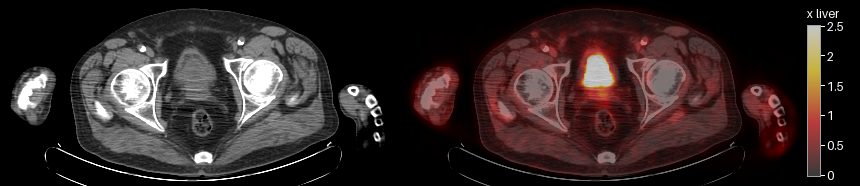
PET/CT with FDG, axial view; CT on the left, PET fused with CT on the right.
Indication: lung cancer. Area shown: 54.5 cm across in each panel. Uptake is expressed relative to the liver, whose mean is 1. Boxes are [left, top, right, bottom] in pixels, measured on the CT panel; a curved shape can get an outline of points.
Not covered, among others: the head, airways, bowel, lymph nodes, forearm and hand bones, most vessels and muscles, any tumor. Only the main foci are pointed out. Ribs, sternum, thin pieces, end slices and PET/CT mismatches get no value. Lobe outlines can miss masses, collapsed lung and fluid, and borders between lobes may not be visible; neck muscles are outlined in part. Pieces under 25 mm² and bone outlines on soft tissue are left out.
The slice passes through the pelvis.
| Structure | Location | Uptake |
|---|---|---|
| bladder | [174, 48, 215, 87] | peak above the display maximum of 2.5 x liver |
| left external iliac or femoral artery | [237, 37, 244, 44] | - |
| right external iliac or femoral artery | [138, 45, 144, 51] | - |
| left external iliac or femoral vein | [232, 43, 237, 51] | - |
| right external iliac or femoral vein | [146, 48, 154, 56] | - |
| left gluteus maximus | [222, 103, 322, 161] | about 0.2 x liver |
| right gluteus maximus | [92, 122, 184, 163] | about 0.3 x liver |
| right gluteus medius | [82, 82, 97, 111] | about 0.5 x liver |
| left gluteus minimus | [289, 74, 292, 84] | - |
| right gluteus minimus | [100, 93, 103, 101] | - |
| left iliopsoas muscle | [241, 35, 273, 57] | about 0.3 x liver |
| right iliopsoas muscle | [117, 48, 144, 63] | about 0.3 x liver |
| left pelvic bone around the acetabulum | outline 239,58 252,60 248,70 244,76 243,72 241,77 247,87 254,92 273,97 268,104 240,125 239,120 243,110 242,95 235,78 224,62 224,59 | about 0.3 x liver |
| right pelvic bone around the acetabulum | outline 165,62 165,72 158,80 153,104 155,117 163,129 158,130 126,109 140,102 148,92 150,80 140,69 146,65 | about 0.3 x liver |
| coccyx or lowest sacrum | [194, 152, 211, 162] | - |
| left femur | [244, 60, 282, 96] | about 0.1 x liver |
| right femur | [110, 68, 150, 107] and [96, 103, 109, 118] | about 0.2 x liver |